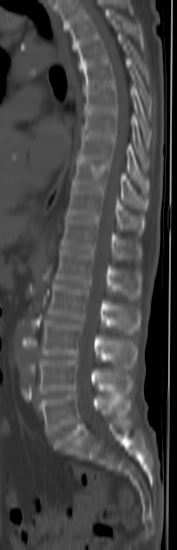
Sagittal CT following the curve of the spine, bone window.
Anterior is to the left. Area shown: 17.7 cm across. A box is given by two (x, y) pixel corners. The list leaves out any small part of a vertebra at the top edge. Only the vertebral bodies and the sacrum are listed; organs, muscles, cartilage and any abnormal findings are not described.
[{"structure": "T3", "location": "(59, 0)-(81, 24) (only partly shown)"}, {"structure": "T4", "location": "(70, 19)-(96, 44)"}, {"structure": "T5", "location": "(77, 40)-(106, 64)"}, {"structure": "T6", "location": "(83, 60)-(114, 84)"}, {"structure": "T7", "location": "(86, 88)-(117, 109)"}, {"structure": "T8", "location": "(86, 115)-(117, 135)"}, {"structure": "T9", "location": "(80, 139)-(114, 160)"}, {"structure": "T10", "location": "(75, 163)-(109, 189)"}, {"structure": "T11", "location": "(69, 190)-(102, 216)"}, {"structure": "T12", "location": "(63, 220)-(97, 249)"}, {"structure": "L1", "location": "(57, 253)-(93, 284)"}, {"structure": "L2", "location": "(49, 285)-(87, 319)"}, {"structure": "L3", "location": "(43, 323)-(81, 354)"}, {"structure": "L4", "location": "(40, 360)-(76, 390)"}, {"structure": "L5", "location": "(41, 395)-(79, 430)"}, {"structure": "sacrum and coccyx", "location": "(54, 420)-(154, 534)"}]